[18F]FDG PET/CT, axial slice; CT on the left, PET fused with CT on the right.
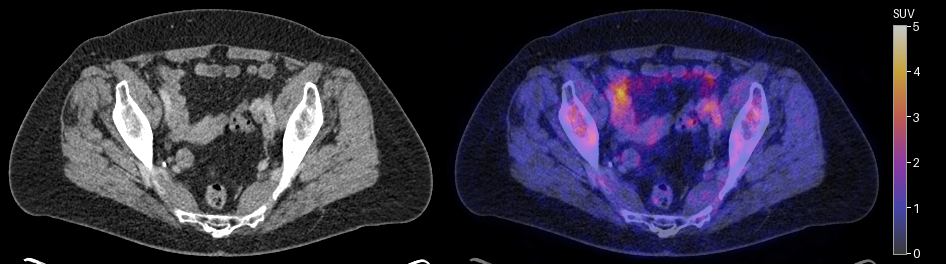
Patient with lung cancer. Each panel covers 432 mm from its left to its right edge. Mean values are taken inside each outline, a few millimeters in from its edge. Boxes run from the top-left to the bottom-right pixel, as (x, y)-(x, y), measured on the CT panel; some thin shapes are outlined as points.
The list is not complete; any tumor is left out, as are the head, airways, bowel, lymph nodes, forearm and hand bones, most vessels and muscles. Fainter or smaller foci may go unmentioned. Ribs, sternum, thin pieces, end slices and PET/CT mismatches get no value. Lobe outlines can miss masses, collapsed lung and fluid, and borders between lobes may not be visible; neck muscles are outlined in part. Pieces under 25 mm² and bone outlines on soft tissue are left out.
The slice passes through the pelvis.
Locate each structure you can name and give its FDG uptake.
Left external iliac artery: (264, 94)-(274, 124). Right external iliac artery: (158, 88)-(171, 111). Left external iliac vein at (263, 120)-(274, 139). Right external iliac vein: (166, 109)-(175, 128). Left gluteus maximus outline (367, 146) (371, 146) (376, 154) (377, 166) (376, 176) (368, 184) (315, 205) (282, 224) (270, 224) (270, 217) (296, 194) (356, 159): SUVmean 0.7. Right gluteus maximus outline (67, 140) (97, 155) (149, 196) (159, 200) (174, 216) (174, 224) (167, 224) (73, 179) (64, 156): SUVmean 0.7. Left gluteus medius (303, 80)-(369, 178): SUVmean 1.0. Right gluteus medius outline (78, 83) (88, 83) (91, 88) (89, 111) (92, 121) (109, 144) (134, 166) (134, 171) (127, 170) (106, 151) (89, 151) (67, 139) (67, 129) (75, 118) (72, 91): SUVmean 0.8. Left gluteus minimus (315, 82)-(337, 145): SUVmean 0.7. The right gluteus minimus is at outline (101, 80) (108, 85) (109, 116) (125, 145) (119, 144) (107, 133) (96, 113) (93, 100) (96, 85), SUVmean 0.9. The left iliopsoas is at (273, 65)-(319, 122), SUVmean 1.2. Right iliopsoas outline (119, 65) (131, 69) (159, 100) (160, 110) (154, 121) (146, 118) (127, 83) (115, 73): SUVmean 1.2. Left ilium outline (309, 82) (316, 86) (319, 94) (322, 124) (288, 185) (275, 199) (273, 192) (280, 185) (284, 170) (283, 140) (287, 120) (303, 99) (304, 86): SUVmean 1.6. Right ilium (113, 82)-(151, 170): SUVmean 1.8. The sacrum is at (175, 205)-(266, 236), SUVmean 0.8.